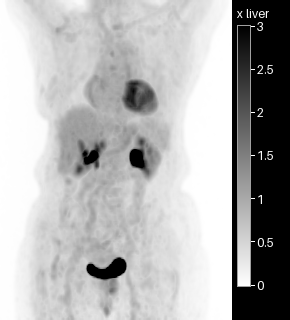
MIP of an FDG PET scan, seen from 25° left of the front (left anterior oblique), from the shoulders to the upper thighs; darker means more uptake.
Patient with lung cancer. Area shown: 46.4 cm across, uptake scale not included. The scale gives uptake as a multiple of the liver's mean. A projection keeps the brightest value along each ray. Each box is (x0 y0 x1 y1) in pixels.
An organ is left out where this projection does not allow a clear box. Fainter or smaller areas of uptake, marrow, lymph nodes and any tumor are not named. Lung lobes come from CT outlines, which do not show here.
Visible uptake, head to foot:
- Heart: (81 67 158 120); up to 2.9 x liver
- Liver: (55 107 125 183); around 1.1 on the scale as projected
- Spleen: (130 117 169 150); around 0.8 on the scale as projected
- Left kidney: (128 134 161 188); peak above the display maximum of 3 x liver
- Right kidney: (66 137 110 185); peak above the display maximum of 3 x liver
- Bladder: (85 257 127 280); peak above the display maximum of 3 x liver